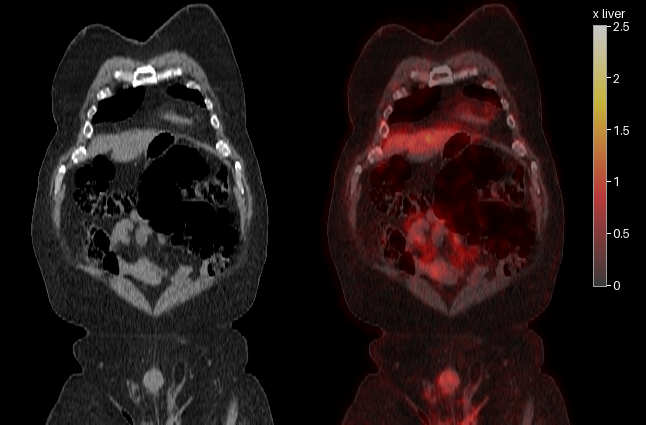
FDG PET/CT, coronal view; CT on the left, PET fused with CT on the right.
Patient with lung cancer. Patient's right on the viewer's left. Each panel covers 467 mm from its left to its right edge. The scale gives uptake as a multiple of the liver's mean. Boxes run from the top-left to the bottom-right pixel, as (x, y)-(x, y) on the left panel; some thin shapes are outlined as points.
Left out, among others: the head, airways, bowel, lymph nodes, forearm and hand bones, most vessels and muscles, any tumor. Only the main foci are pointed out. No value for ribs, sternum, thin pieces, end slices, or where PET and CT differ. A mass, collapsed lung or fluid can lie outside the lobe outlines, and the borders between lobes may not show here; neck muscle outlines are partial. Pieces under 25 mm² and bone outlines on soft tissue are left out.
The plane lies in the front part of the trunk.
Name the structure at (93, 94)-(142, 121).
Right middle lobe, mean uptake 0.1 times the liver's.
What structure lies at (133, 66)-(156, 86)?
Sternum.
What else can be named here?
Left ribs: (191, 84)-(199, 90) and (205, 100)-(212, 108) and (211, 116)-(218, 127)
Left upper lobe: (169, 87)-(204, 105)
Right upper lobe: (123, 87)-(142, 96)
Liver: (87, 131)-(159, 161); mean uptake on this slice 0.7 times the whole liver's mean
Right ribs: (88, 106)-(95, 115) and (84, 122)-(91, 133)
Stomach: (145, 131)-(177, 158); mean uptake 0.3 times the liver's
Right ventricle: (167, 112)-(188, 121)